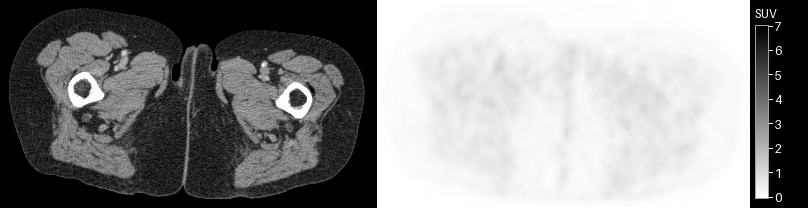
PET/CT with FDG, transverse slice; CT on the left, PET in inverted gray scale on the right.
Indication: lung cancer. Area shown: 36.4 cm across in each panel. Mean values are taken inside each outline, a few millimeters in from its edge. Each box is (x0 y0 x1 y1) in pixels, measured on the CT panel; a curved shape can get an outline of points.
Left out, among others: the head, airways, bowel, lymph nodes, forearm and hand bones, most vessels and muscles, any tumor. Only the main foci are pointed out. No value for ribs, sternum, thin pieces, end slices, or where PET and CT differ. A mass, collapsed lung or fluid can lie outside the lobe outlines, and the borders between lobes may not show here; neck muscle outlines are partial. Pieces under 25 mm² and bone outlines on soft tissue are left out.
Level of the upper thighs, below the pelvic bones.
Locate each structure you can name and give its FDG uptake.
Left gluteus maximus (239 128 318 184): SUVmean about 0.6. The right gluteus maximus is at (54 117 129 174), SUVmean about 0.5. Left femur (276 82 311 118): SUVmean about 0.5. Right femur, (68 72 103 106), SUVmean about 0.8.